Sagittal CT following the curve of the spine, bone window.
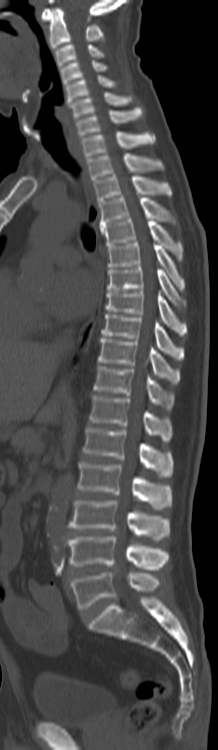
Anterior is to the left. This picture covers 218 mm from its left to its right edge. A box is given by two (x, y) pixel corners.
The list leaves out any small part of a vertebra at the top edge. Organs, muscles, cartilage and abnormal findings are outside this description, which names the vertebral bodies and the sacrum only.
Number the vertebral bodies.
[{"structure": "C1", "location": "(42, 9)-(49, 20) (front arch)"}, {"structure": "C2", "location": "(50, 9)-(70, 47) (body and dens)"}, {"structure": "C3", "location": "(56, 45)-(74, 63)"}, {"structure": "C4", "location": "(62, 63)-(79, 80)"}, {"structure": "C5", "location": "(66, 81)-(87, 98)"}, {"structure": "C6", "location": "(72, 99)-(93, 116)"}, {"structure": "C7", "location": "(77, 117)-(99, 134)"}, {"structure": "T1", "location": "(83, 135)-(105, 155)"}, {"structure": "T2", "location": "(89, 156)-(110, 176)"}, {"structure": "T3", "location": "(95, 178)-(118, 199)"}, {"structure": "T4", "location": "(100, 199)-(127, 221)"}, {"structure": "T5", "location": "(101, 222)-(133, 242)"}, {"structure": "T6", "location": "(109, 246)-(139, 266)"}, {"structure": "T7", "location": "(110, 270)-(143, 290)"}, {"structure": "T8", "location": "(109, 294)-(143, 314)"}, {"structure": "T9", "location": "(106, 315)-(139, 338)"}, {"structure": "T10", "location": "(100, 340)-(136, 362)"}, {"structure": "T11", "location": "(95, 366)-(132, 392)"}, {"structure": "T12", "location": "(90, 396)-(127, 423)"}, {"structure": "L1", "location": "(85, 429)-(124, 457)"}, {"structure": "L2", "location": "(78, 463)-(119, 491)"}, {"structure": "L3", "location": "(72, 501)-(115, 527)"}, {"structure": "L4", "location": "(71, 537)-(113, 566)"}, {"structure": "L5", "location": "(72, 573)-(113, 608)"}, {"structure": "sacrum and coccyx", "location": "(88, 597)-(194, 740)"}]